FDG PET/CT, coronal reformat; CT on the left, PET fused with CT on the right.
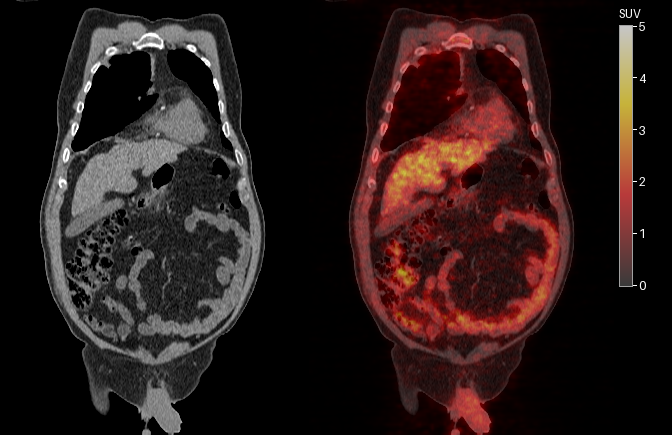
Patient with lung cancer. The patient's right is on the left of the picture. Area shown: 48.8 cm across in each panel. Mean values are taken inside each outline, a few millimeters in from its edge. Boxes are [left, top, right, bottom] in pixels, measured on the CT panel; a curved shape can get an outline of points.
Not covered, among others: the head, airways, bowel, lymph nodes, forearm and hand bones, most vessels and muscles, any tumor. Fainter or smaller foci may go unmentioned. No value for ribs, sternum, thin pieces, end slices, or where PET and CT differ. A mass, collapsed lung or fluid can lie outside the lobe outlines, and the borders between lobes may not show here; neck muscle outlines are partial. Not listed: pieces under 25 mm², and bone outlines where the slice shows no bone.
The plane lies in the front part of the trunk.
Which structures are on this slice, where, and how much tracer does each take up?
Gallbladder [84, 201, 112, 222]: mean SUV 1.1, below the liver. Liver [71, 141, 186, 216]: mean SUV 2.4. Upper lobe of the left lung [167, 51, 219, 121] and [221, 133, 231, 147]: mean SUV 0.5, well below the liver. Pancreas at [153, 197, 161, 205]. Stomach with its contents [151, 163, 175, 192]: mean SUV 0.5, well below the liver. The right atrium is at [141, 112, 155, 126], mean SUV 0.8, well below the liver. Right ventricle [156, 96, 203, 143]: mean SUV 1.4, below the liver. Sternum: [136, 32, 162, 48]. Right ribs: [106, 47, 116, 55] and [91, 64, 99, 72] and [84, 82, 90, 93] and [77, 103, 83, 111] and [71, 124, 76, 136] and [63, 148, 69, 160] and [59, 176, 64, 186]. The left ribs are at [187, 45, 195, 51] and [201, 58, 209, 66] and [213, 79, 217, 91] and [218, 101, 222, 111] and [223, 122, 228, 136] and [235, 150, 242, 162].